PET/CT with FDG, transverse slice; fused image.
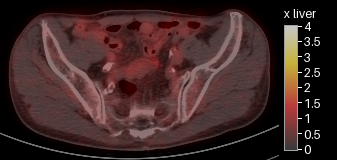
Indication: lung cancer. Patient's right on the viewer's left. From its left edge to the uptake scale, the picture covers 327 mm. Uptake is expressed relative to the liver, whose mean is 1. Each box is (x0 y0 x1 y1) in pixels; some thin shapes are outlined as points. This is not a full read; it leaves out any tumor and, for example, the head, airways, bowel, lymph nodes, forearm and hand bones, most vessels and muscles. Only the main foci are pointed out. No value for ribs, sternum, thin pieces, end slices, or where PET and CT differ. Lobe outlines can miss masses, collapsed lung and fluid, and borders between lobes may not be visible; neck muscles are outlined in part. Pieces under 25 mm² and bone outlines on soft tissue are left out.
Pelvic level.
[{"structure": "left iliac artery", "location": "(172 48 182 53)"}, {"structure": "right iliac artery", "location": "(99 48 103 53)"}, {"structure": "left iliac vein", "location": "(172 52 182 64)"}, {"structure": "right iliac vein", "location": "(103 50 108 55)"}, {"structure": "left deep back muscles", "location": "(155 133 165 140)"}, {"structure": "left gluteus maximus", "location": "outline 244,92 251,94 251,102 242,113 186,137 177,135 181,127 211,105", "uptake": "mean uptake 0.2 times the liver's"}, {"structure": "right gluteus maximus", "location": "(25 95 109 141)", "uptake": "mean uptake 0.3 times the liver's"}, {"structure": "left gluteus medius", "location": "outline 256,36 262,39 265,49 263,65 256,79 247,86 206,101 218,80 250,55", "uptake": "mean uptake 0.3 times the liver's"}, {"structure": "right gluteus medius", "location": "outline 23,39 27,42 28,58 33,67 49,83 72,98 74,103 22,92 16,81 14,60 16,46", "uptake": "mean uptake 0.3 times the liver's"}, {"structure": "left gluteus minimus", "location": "outline 244,24 250,29 247,55 229,71 216,78 216,74 237,53 243,40"}, {"structure": "right gluteus minimus", "location": "outline 35,30 38,32 43,57 65,83 66,88 51,81 34,62 30,53 30,36", "uptake": "mean uptake 0.3 times the liver's"}, {"structure": "left iliopsoas", "location": "(179 20 229 64)", "uptake": "mean uptake 0.2 times the liver's"}, {"structure": "right iliopsoas", "location": "(52 25 101 67)", "uptake": "mean uptake 0.3 times the liver's"}, {"structure": "left ilium", "location": "outline 232,12 241,15 237,51 210,79 196,107 182,121 182,95 190,80 189,73 219,52 231,30", "uptake": "mean uptake 0.4 times the liver's"}, {"structure": "right ilium", "location": "outline 42,20 45,20 64,57 92,83 100,98 99,119 92,118 69,85 49,65 43,45", "uptake": "mean uptake 0.5 times the liver's"}, {"structure": "sacrum", "location": "outline 185,74 188,74 188,78 180,91 179,120 168,129 156,128 152,133 140,137 134,136 126,125 122,125 120,133 112,135 102,122 102,100 96,84 111,100 115,100 109,106 112,115 117,119 127,118 130,107 136,104 154,106 153,116 161,120 169,114 168,106 161,100 172,94 177,80", "uptake": "mean uptake 0.3 times the liver's"}]